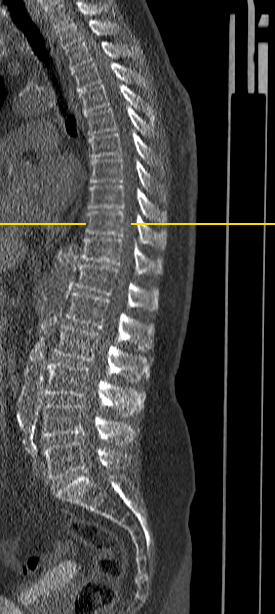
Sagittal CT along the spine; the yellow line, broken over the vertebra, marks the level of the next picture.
The slice is at T10.
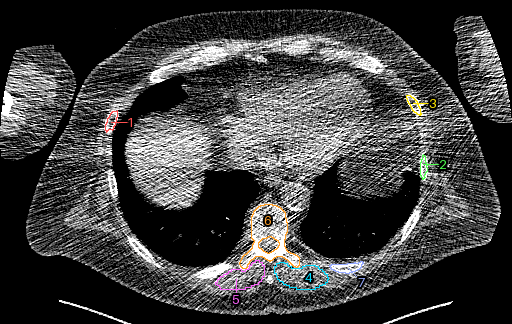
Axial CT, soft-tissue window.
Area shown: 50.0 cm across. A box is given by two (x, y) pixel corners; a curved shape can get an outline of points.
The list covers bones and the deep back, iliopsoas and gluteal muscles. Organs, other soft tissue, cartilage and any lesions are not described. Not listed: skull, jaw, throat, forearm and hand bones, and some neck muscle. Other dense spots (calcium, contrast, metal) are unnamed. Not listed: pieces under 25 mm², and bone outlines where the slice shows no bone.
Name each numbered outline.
1: right 7th rib
2: left 8th rib
3: left 7th rib
4: left deep back muscles
5: right deep back muscles
6: T10 vertebra
7: left 10th rib
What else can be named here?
Left 9th rib: (401, 210)-(418, 239)
Right 8th rib: (109, 169)-(117, 197)
Right 9th rib: (129, 237)-(158, 265)
Right 10th rib: (197, 263)-(229, 277)
Right humerus: (2, 93)-(12, 115)